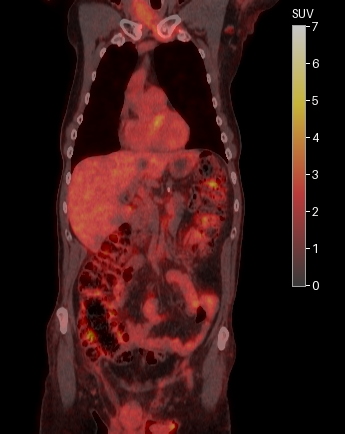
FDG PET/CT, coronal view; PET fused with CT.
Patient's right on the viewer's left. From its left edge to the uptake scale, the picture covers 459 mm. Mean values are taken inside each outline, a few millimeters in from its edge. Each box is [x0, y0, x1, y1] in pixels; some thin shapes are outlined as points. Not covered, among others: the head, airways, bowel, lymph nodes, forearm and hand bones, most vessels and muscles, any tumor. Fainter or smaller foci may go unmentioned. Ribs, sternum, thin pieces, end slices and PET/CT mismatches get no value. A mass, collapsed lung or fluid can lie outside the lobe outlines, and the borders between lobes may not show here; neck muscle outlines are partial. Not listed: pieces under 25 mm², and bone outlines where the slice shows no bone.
The plane lies in the front part of the trunk.
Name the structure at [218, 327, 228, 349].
Left ilium, SUVmean 1.0.
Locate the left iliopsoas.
At [203, 355, 206, 379].
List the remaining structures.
Right ventricle: [130, 119, 156, 150]; SUVmean 2.2, similar to the liver
Right atrium: [116, 104, 133, 145]; SUVmean 1.6, below the liver
Liver: [68, 151, 174, 252]; SUVmean 2.4
Main pulmonary artery: [145, 88, 166, 113]; SUVmean 2.1, similar to the liver
Myocardium: [149, 111, 190, 150]; SUVmean 2.6, similar to the liver
Stomach: [168, 149, 198, 176]; SUVmean 1.6, below the liver
Aorta: [125, 60, 148, 117]; SUVmean 1.9, below the liver
Left external iliac or femoral artery: [188, 371, 192, 387]
Right middle lobe: [76, 93, 122, 143]; SUVmean 0.4, well below the liver
Left lower lobe: [185, 118, 226, 161]; SUVmean 0.4, well below the liver
Pancreas: [135, 206, 157, 245] and [165, 192, 183, 213]; SUVmean 1.5, below the liver
Right thyroid lobe: [147, 9, 155, 18]
Right ilium: [57, 307, 66, 333]; SUVmean 1.1
Left ribs: [178, 32, 190, 41] and [199, 49, 203, 59] and [206, 76, 209, 83] and [212, 98, 216, 108] and [216, 118, 220, 126] and [221, 134, 226, 143] and [225, 149, 231, 159] and [231, 172, 235, 183] and [235, 200, 237, 210] and [231, 228, 235, 236]
Right clavicle: [120, 19, 140, 39]; SUVmean 0.9
Left ventricle: [158, 116, 184, 145]; SUVmean 2.4, similar to the liver
Right lower lobe: [71, 141, 118, 169]; SUVmean 0.5, well below the liver
Left thyroid lobe: [156, 9, 164, 18]
Left clavicle: [157, 16, 179, 38]; SUVmean 1.3
Left upper lobe: [154, 40, 215, 136]; SUVmean 0.3, well below the liver
Portal and splenic vein: outline 135,183 139,183 139,187 144,190 146,196 151,200 154,206 145,205 141,197 135,192 134,194 129,194 130,188 132,188
Right ribs: [111, 33, 121, 45] and [100, 49, 104, 57] and [92, 72, 95, 80] and [85, 93, 89, 104] and [77, 116, 82, 124] and [71, 130, 75, 140] and [67, 148, 72, 157] and [66, 172, 69, 183] and [63, 202, 65, 212] and [65, 230, 70, 240]
Right upper lobe: [90, 42, 136, 99]; SUVmean 0.3, well below the liver